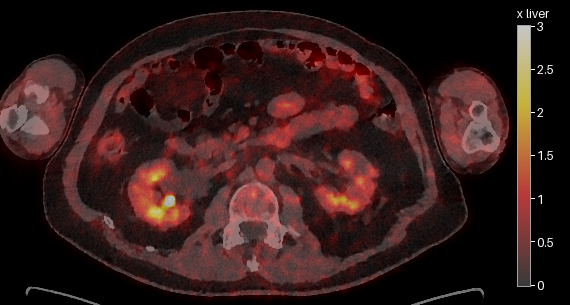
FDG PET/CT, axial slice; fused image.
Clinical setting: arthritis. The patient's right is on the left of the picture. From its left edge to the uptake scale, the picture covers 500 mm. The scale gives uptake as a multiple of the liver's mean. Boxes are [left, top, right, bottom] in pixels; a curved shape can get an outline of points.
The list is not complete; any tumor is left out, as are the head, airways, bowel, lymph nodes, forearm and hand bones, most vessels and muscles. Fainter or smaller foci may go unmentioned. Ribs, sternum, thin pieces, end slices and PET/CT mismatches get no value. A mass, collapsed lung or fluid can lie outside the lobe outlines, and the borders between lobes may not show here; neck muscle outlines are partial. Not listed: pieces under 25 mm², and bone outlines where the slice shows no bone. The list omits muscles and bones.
Abdomen.
On this slice:
Left kidney: [316, 150, 377, 212]; mean uptake 1.0 times the liver's
Right kidney: [127, 158, 188, 226]; mean uptake 1.3 times the liver's
Pancreas: [198, 136, 235, 157]; mean uptake 0.5 times the liver's
Aorta: [255, 158, 274, 177]; mean uptake 0.5 times the liver's
Inferior vena cava: [219, 159, 234, 169]
Increased uptake in or close to the right kidney lies at [149, 195, 174, 217]; peak above 3 times the liver's mean, the top of the scale.